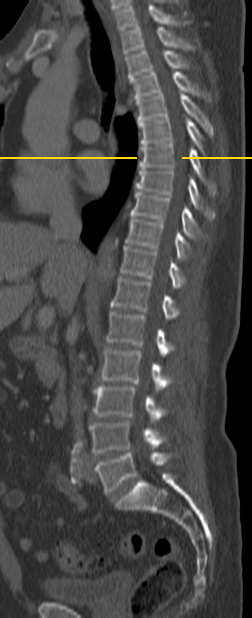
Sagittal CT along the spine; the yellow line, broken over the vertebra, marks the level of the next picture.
Level: T7.
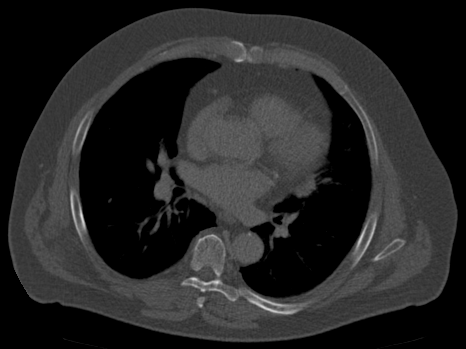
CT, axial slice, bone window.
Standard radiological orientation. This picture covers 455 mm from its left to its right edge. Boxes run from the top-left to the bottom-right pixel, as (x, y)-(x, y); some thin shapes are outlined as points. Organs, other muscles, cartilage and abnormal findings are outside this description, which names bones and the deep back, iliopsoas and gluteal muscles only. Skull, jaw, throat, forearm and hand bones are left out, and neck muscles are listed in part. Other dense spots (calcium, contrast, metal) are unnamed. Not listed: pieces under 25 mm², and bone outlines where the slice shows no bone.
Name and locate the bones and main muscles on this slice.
Structures:
Part of T6: (197, 296)-(204, 306)
T7 vertebra: (180, 234)-(238, 301)
Left 5th rib: outline (345, 85) (367, 117) (375, 139) (378, 164) (371, 158) (362, 120) (340, 93) (345, 92)
Left 6th rib: outline (374, 214) (375, 229) (372, 238) (351, 269) (357, 242) (369, 217)
Left 7th rib: outline (239, 288) (269, 302) (282, 305) (305, 304) (291, 313) (271, 312) (249, 301) (239, 293)
Right 6th rib: (72, 114)-(91, 155)
Right 7th rib: (71, 191)-(87, 244)
Sternum: (234, 47)-(258, 61)
Left scapula: (374, 239)-(403, 260)
Left deep back muscles: (208, 294)-(253, 321)
Right deep back muscles: (146, 285)-(196, 312)